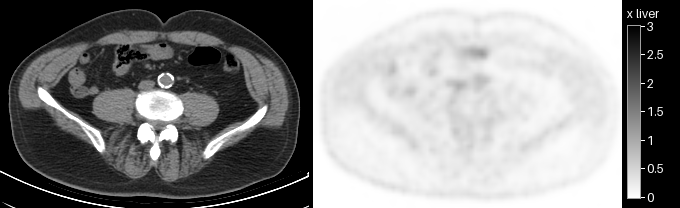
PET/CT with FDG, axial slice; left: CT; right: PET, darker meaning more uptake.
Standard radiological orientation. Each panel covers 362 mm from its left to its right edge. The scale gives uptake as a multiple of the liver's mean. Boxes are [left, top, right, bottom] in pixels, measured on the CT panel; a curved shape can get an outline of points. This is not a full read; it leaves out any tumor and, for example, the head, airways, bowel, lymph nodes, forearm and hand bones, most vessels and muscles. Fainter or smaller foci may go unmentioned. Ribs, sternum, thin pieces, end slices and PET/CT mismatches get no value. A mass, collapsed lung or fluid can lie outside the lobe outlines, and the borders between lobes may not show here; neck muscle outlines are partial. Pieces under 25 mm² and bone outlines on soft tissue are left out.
Lower abdomen, at the iliac crests.
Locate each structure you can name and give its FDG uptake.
Outlined structures:
- Aorta: [159, 73, 173, 87]
- IVC: [138, 80, 154, 88]
- Left paraspinal muscles: [161, 143, 200, 179]; about 0.2 x liver
- Right paraspinal muscles: [107, 135, 148, 175]; about 0.3 x liver
- Right gluteus medius: outline 51,109 74,122 84,132 88,141 82,141 59,126 49,114; about 0.3 x liver
- Left psoas muscle: [183, 93, 215, 125]; about 0.3 x liver
- Right psoas muscle: [93, 90, 134, 121]; about 0.3 x liver
- Left iliac bone: outline 264,107 265,112 258,122 228,139 208,157 204,155 212,141 239,127
- Right iliac bone: outline 39,88 65,111 96,130 103,141 103,150 99,151 95,147 77,122 45,102 38,94
- Vertebrae (parts of two levels): [136, 92, 182, 120] and [137, 124, 148, 139] and [167, 125, 177, 140] and [141, 128, 153, 141] and [159, 129, 172, 140] and [150, 145, 159, 159]